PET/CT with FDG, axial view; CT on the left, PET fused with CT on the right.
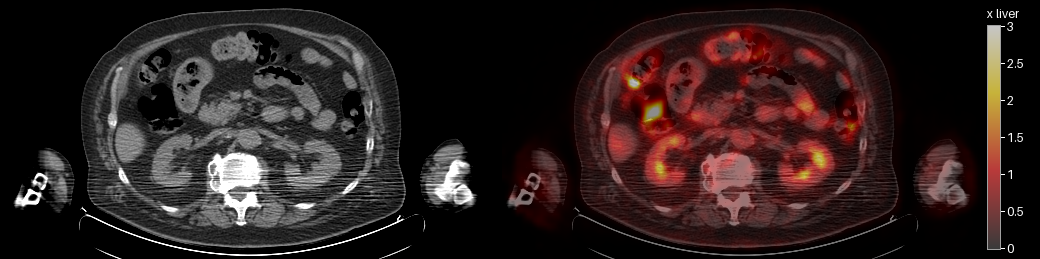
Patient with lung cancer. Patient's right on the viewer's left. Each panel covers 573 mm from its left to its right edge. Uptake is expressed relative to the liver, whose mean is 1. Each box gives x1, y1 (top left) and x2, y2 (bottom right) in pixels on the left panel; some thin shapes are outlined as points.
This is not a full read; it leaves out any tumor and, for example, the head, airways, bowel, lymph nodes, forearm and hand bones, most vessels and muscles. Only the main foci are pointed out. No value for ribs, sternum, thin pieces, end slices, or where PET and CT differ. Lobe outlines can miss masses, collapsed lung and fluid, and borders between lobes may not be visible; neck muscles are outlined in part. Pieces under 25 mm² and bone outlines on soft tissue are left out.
Abdomen.
Anatomy and uptake:
Left kidney: x1=284 y1=140 x2=341 y2=189; mean uptake 1.2 times the liver's
Right kidney: x1=151 y1=133 x2=191 y2=186; mean uptake 1.3 times the liver's
Liver: x1=115 y1=123 x2=144 y2=162; mean uptake on this slice 0.8 times the whole liver's mean
Pancreas: x1=210 y1=99 x2=239 y2=123; mean uptake 0.6 times the liver's
Stomach: x1=173 y1=58 x2=212 y2=93; mean uptake 0.6 times the liver's
Aorta: x1=237 y1=128 x2=259 y2=148; mean uptake 0.8 times the liver's
Inferior vena cava: x1=213 y1=128 x2=226 y2=135
Left deep back muscles: x1=247 y1=201 x2=296 y2=226; mean uptake 0.3 times the liver's
Right deep back muscles: x1=194 y1=204 x2=234 y2=226; mean uptake 0.3 times the liver's
Left humerus: x1=435 y1=160 x2=463 y2=200; mean uptake 0.2 times the liver's
Vertebrae (parts of two levels): x1=222 y1=154 x2=258 y2=185 and x1=221 y1=190 x2=229 y2=207 and x1=248 y1=192 x2=260 y2=207 and x1=228 y1=197 x2=252 y2=224
Right ribs: x1=109 y1=122 x2=115 y2=127 and x1=119 y1=168 x2=127 y2=183 and x1=162 y1=206 x2=176 y2=211
Left ribs: x1=365 y1=102 x2=372 y2=116 and x1=367 y1=138 x2=373 y2=151 and x1=343 y1=181 x2=357 y2=193 and x1=296 y1=204 x2=313 y2=208
Increased uptake in or close to the left kidney lies at x1=309 y1=173 x2=314 y2=177 and x1=321 y1=153 x2=329 y2=165; brightest of these: peak uptake 2.4 times the liver's mean. Increased uptake in or close to the right kidney lies at x1=164 y1=165 x2=169 y2=172; peak uptake 2.4 times the liver's mean.
There is also increased uptake at x1=135 y1=78 x2=146 y2=87 (peak above 3 times the liver's mean, the top of the scale), outside the named organs. Uptake is also increased at x1=152 y1=104 x2=168 y2=120 (peak above 3 times the liver's mean, the top of the scale).